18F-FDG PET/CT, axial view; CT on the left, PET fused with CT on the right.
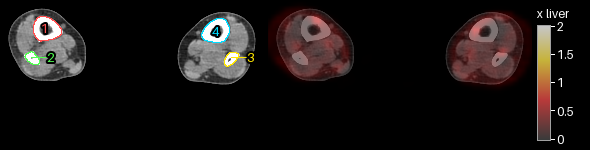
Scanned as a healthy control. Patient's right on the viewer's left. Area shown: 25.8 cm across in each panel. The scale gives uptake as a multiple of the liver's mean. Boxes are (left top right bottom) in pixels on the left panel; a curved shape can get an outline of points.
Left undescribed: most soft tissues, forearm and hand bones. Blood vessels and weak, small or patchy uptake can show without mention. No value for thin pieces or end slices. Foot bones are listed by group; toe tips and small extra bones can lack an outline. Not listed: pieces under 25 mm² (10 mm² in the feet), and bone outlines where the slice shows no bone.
Lower legs.
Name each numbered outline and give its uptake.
1: right tibia, mean uptake 0.2 times the liver's
2: right fibula
3: left fibula
4: left tibia, mean uptake 0.2 times the liver's